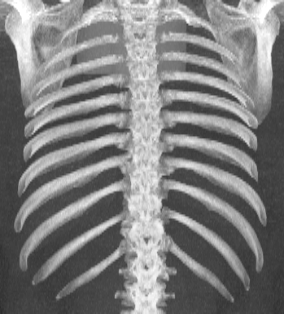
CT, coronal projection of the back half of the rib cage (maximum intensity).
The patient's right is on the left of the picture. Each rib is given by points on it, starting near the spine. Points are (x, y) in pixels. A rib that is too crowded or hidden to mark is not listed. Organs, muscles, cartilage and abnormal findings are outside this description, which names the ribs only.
Right 1st rib: (110, 6) (89, 12)
Right 2nd rib: (110, 17)
Right 3rd rib: (110, 38) (90, 44)
Right 4th rib: (112, 59) (91, 64) (71, 71)
Right 5th rib: (113, 80) (93, 85) (72, 90)
Right 6th rib: (115, 99) (94, 104) (73, 109)
Right 7th rib: (115, 119) (94, 123) (74, 129)
Right 8th rib: (115, 139) (94, 145) (73, 153)
Right 9th rib: (114, 161) (93, 171) (72, 180)
Right 10th rib: (113, 187) (92, 198) (72, 211)
Right 11th rib: (114, 220) (94, 232) (74, 245)
Right 12th rib: (116, 254) (96, 271) (74, 284)
Left 1st rib: (168, 7) (189, 11)
Left 2nd rib: (168, 18) (209, 27)
Left 3rd rib: (168, 36) (189, 38) (210, 45)
Left 4th rib: (170, 55) (191, 58) (212, 64)
Left 5th rib: (171, 75) (192, 77) (213, 82)
Left 6th rib: (173, 95) (194, 96) (215, 102)
Left 7th rib: (174, 118) (194, 118) (215, 123)
Left 8th rib: (173, 140) (194, 142) (215, 149)
Left 9th rib: (173, 163) (193, 166) (214, 175)
Left 10th rib: (172, 183) (192, 191) (213, 202)
Left 11th rib: (172, 214) (194, 225) (215, 241)
Left 12th rib: (174, 248) (196, 267) (216, 283)